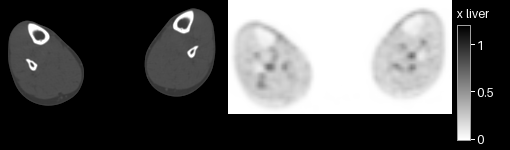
[18F]FDG PET/CT, axial slice (bone window); CT on the left, PET in inverted gray scale on the right.
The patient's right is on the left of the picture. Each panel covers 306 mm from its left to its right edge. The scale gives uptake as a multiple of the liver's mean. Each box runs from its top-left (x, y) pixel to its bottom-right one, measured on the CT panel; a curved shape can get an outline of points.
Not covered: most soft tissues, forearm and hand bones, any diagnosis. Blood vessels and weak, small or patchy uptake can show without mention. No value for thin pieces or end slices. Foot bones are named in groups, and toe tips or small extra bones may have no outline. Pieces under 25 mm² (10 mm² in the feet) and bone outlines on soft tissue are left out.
Lower legs.
| Structure | Location | Uptake |
|---|---|---|
| left fibula | (187, 45) to (197, 57) | - |
| right fibula | (26, 58) to (37, 70) | - |
| left tibia | (173, 10) to (194, 34) | about 0.1 x liver |
| right tibia | (27, 23) to (49, 45) | about 0.1 x liver |